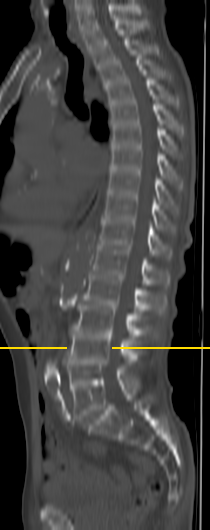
Sagittal CT along the spine; the yellow line, broken over the vertebra, marks the level of the next picture.
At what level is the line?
Level: L3.
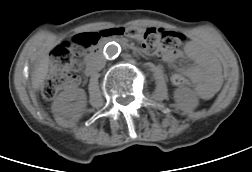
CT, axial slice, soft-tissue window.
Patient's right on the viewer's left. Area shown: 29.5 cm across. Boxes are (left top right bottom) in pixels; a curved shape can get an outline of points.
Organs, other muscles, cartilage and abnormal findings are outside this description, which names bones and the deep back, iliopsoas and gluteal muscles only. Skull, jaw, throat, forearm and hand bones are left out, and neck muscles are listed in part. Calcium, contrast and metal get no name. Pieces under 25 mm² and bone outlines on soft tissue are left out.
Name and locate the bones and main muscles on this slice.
The part of L2 is at (129 108 136 115). L3 at outline 119,64 135,67 142,78 140,93 151,103 167,109 164,112 151,104 132,107 128,115 134,137 130,135 126,118 118,108 110,116 103,115 86,124 105,106 107,99 103,90 104,78 110,68. Left paraspinal muscles: (137 112 181 140). The right paraspinal muscles are at (76 121 126 145). Left psoas muscle at (152 69 166 100). Right psoas muscle at (88 77 102 106).